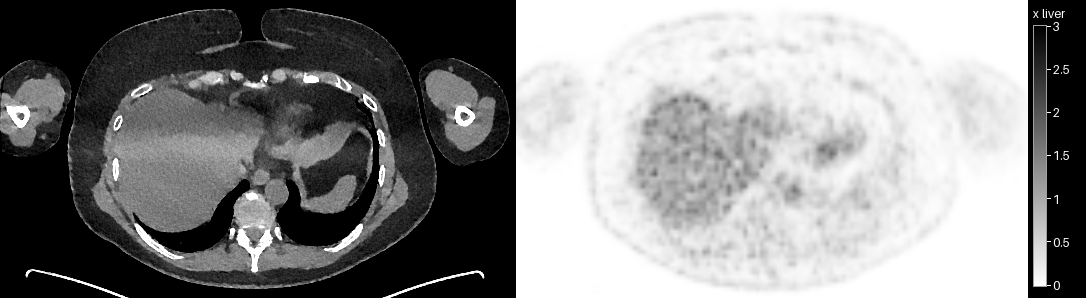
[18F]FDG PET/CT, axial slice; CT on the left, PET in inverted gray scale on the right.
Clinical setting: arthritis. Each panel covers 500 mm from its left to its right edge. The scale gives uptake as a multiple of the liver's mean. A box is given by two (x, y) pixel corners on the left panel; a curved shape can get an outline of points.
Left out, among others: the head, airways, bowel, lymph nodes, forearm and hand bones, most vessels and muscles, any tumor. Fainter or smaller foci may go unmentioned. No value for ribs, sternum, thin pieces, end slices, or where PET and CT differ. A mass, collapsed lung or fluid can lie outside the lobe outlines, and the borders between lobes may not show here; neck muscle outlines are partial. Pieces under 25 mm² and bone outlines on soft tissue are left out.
Level of the lung bases and upper abdomen.
Anatomy and uptake:
Liver: (116, 89)-(266, 232) and (288, 129)-(346, 156) and (296, 158)-(311, 163); mean uptake on this slice 1.0 times the whole liver's mean
Left lower lobe: outline (373, 132) (378, 138) (377, 188) (357, 226) (329, 245) (304, 245) (285, 234) (278, 213) (290, 194) (287, 181) (292, 181) (297, 189) (297, 206) (302, 216) (341, 215) (361, 200) (375, 172); mean uptake 0.3 times the liver's
Right lower lobe: outline (242, 181) (248, 183) (248, 188) (235, 198) (225, 234) (208, 248) (176, 251) (158, 242) (144, 229) (148, 227) (164, 235) (182, 235) (203, 229) (212, 222) (222, 200); mean uptake 0.3 times the liver's
Left upper lobe: (358, 104)-(370, 116)
Spleen: (301, 175)-(357, 212)
Right ventricle: (275, 105)-(305, 132)
Aorta: (265, 180)-(287, 203); mean uptake 1.1 times the liver's
Inferior vena cava: (227, 163)-(244, 180)
Left deep back muscles: (260, 248)-(320, 269); mean uptake 0.3 times the liver's
Right deep back muscles: (198, 247)-(250, 267); mean uptake 0.4 times the liver's
Left humerus: (454, 104)-(475, 125); mean uptake 0.2 times the liver's
Right humerus: (6, 104)-(29, 126); mean uptake 0.2 times the liver's
Sternum: (248, 83)-(256, 86)
Vertebrae (parts of two levels): (244, 191)-(265, 201) and (237, 228)-(248, 241) and (260, 230)-(271, 242) and (240, 242)-(270, 271)
Right ribs: (131, 84)-(151, 97) and (114, 115)-(122, 129) and (112, 158)-(117, 180) and (135, 224)-(182, 258)
Left ribs: (335, 76)-(350, 90) and (363, 95)-(376, 110) and (377, 128)-(384, 144) and (378, 165)-(384, 184) and (324, 224)-(362, 251) and (274, 228)-(279, 237)